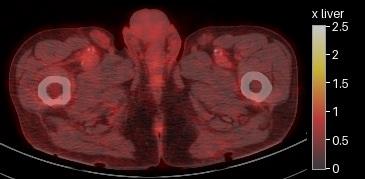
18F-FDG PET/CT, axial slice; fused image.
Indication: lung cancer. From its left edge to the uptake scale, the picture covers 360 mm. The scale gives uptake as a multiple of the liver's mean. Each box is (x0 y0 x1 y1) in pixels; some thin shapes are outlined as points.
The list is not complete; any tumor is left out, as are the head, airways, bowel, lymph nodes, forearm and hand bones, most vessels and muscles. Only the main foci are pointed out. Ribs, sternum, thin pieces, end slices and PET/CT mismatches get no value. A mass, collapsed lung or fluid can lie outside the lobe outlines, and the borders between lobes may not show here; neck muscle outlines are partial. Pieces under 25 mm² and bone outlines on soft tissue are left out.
Level of the upper thighs, below the pelvic bones.
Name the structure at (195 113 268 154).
Left gluteus maximus, mean uptake 0.4 times the liver's.
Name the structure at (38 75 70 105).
Right femur, mean uptake 0.5 times the liver's.
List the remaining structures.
Left femur: (241 71 271 101); mean uptake 0.3 times the liver's
Right gluteus maximus: (48 120 131 156); mean uptake 0.4 times the liver's